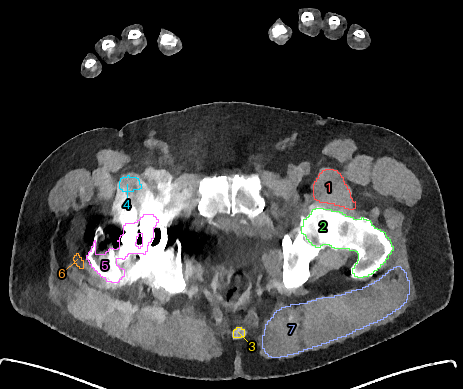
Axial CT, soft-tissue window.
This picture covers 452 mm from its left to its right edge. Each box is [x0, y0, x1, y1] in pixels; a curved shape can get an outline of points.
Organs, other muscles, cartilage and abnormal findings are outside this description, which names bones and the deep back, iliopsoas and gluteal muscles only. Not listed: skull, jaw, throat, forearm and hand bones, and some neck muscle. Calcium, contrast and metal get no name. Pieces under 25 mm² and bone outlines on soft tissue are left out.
Pelvis.
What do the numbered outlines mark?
1: left iliopsoas
2: left femur
3: coccyx or lowest sacrum
4: right iliopsoas
5: right femur
6: right gluteus medius
7: left gluteus maximus
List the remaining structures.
Left ischium: [282, 232, 318, 288]
Left pubic bone: [231, 175, 264, 217]
Right hip bone: [136, 200, 184, 293]
Right pubic bone: [197, 177, 229, 217]
Right gluteus maximus: [59, 284, 216, 359]